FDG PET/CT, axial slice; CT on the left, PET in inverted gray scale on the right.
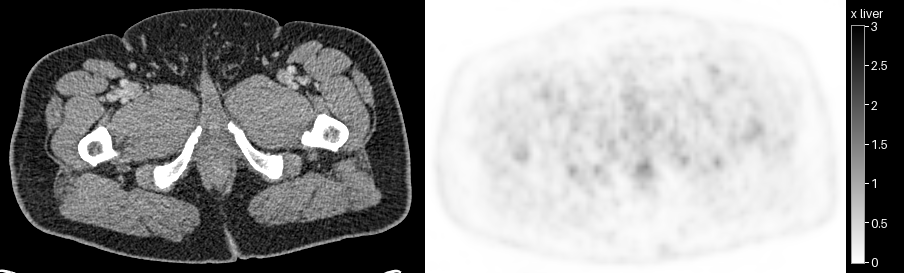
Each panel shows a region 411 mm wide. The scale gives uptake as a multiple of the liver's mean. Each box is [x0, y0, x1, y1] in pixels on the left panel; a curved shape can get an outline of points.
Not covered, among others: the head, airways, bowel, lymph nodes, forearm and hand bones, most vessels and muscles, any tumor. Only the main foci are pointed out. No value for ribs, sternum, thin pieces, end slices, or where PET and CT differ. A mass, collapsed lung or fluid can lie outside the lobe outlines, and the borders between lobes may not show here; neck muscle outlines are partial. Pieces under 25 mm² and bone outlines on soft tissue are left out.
Pelvis.
| Structure | Location | Uptake |
|---|---|---|
| left gluteus maximus | [253, 167, 373, 223] | mean uptake 0.2 times the liver's |
| right gluteus maximus | [62, 176, 196, 237] | mean uptake 0.2 times the liver's |
| left inferior pubic (ischiopubic) ramus and ischium | outline 229,122 241,130 257,152 281,156 282,169 278,177 268,177 249,163 234,133 229,131 | mean uptake 0.5 times the liver's |
| right inferior pubic (ischiopubic) ramus and ischium | outline 197,127 201,131 196,136 185,168 170,185 160,188 154,170 175,161 | mean uptake 0.5 times the liver's |
| left femur | [302, 114, 348, 150] | mean uptake 0.6 times the liver's |
| right femur | [78, 127, 117, 165] | mean uptake 0.5 times the liver's |